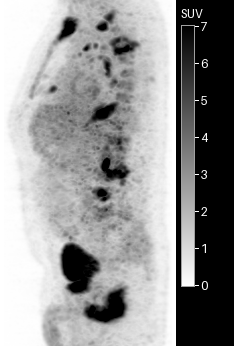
FDG PET of the trunk, maximum intensity projection, lateral view, front of the body on the left, from the shoulders to the upper thighs; darker means more uptake.
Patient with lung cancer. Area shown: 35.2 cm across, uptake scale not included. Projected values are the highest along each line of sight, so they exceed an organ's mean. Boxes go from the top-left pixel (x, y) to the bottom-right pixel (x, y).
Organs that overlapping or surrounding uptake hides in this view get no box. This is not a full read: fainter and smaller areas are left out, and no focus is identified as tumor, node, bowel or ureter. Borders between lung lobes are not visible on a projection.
| Structure | Location | Uptake |
|---|---|---|
| urinary bladder | (58, 242) to (101, 294) | peak above SUV 7, the top of the scale |
| kidney region | (88, 125) to (133, 191) | peak above SUV 7, the top of the scale |
Increased uptake at the level of the pelvis covers (82, 287) to (127, 323) (peak above SUV 7, the top of the scale). Focal uptake at the level of the abdomen, at (90, 186) to (111, 202): peak above SUV 7, the top of the scale. There is a focus of increased uptake at the level of the chest (peak above SUV 7, the top of the scale), at (56, 16) to (78, 41). An area of increased uptake lies at the level of the lower chest or upper abdomen, covering (87, 101) to (118, 124); peak above SUV 7, the top of the scale. Increased uptake at the level of the chest covers (108, 35) to (138, 61) (peak above SUV 7, the top of the scale). Focal uptake at the level of the chest, at (94, 19) to (108, 32): peak above SUV 7, the top of the scale.